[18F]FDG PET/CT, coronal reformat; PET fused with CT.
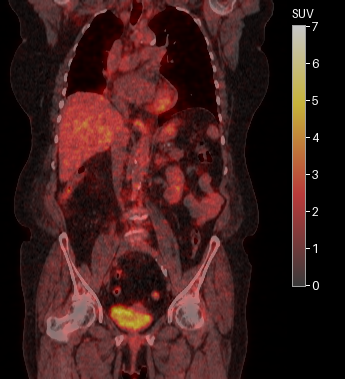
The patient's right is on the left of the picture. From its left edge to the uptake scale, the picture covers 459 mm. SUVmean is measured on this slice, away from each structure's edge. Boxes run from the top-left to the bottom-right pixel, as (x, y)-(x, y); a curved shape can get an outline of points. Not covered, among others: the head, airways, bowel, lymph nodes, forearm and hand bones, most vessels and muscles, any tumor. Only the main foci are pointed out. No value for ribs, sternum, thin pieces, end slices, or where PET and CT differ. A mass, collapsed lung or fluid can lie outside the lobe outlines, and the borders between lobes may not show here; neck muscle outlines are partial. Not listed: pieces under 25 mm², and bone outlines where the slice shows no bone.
The plane lies in the middle of the trunk.
Outlined structures:
Left adrenal gland: (154, 154)-(166, 164)
Urinary bladder: (111, 308)-(152, 329); peak SUV 5.6 in this picture
Left kidney: (163, 167)-(184, 204); SUVmean 2.1
Liver: (58, 92)-(123, 181); SUVmean 2.4
Left lower lobe: (159, 71)-(217, 125); SUVmean 0.4
Right middle lobe: (65, 73)-(105, 95); SUVmean 0.5
Left upper lobe: (149, 8)-(211, 82); SUVmean 0.4
Right upper lobe: (67, 11)-(122, 80); SUVmean 0.5
Pancreas: (169, 148)-(183, 160); SUVmean 1.3
Spleen: (206, 126)-(218, 140) and (167, 118)-(178, 127)
Stomach: (156, 128)-(175, 142); SUVmean 2.1
Myocardium: (154, 90)-(170, 108)
Left atrium: (116, 71)-(153, 104); SUVmean 1.4
Right atrium: (114, 94)-(121, 102)
Aorta: (131, 133)-(149, 190) and (137, 30)-(155, 42); SUVmean 1.8
Left iliac artery: outline (152, 248) (153, 250) (158, 251) (158, 254) (160, 255) (162, 264) (165, 268) (165, 275) (161, 269) (161, 266) (158, 264) (151, 252)
Left iliac vein: (130, 240)-(151, 254) and (166, 281)-(171, 290)
Right iliac vein: (114, 238)-(127, 260) and (103, 272)-(109, 282); SUVmean 0.9
Inferior vena cava: (111, 126)-(127, 194) and (115, 101)-(127, 119); SUVmean 1.4
Portal and splenic vein: (164, 148)-(170, 151)
Pulmonary artery: (118, 49)-(163, 70); SUVmean 1.5
Left gluteus medius: (213, 248)-(231, 312); SUVmean 1.1
Right gluteus medius: (37, 242)-(60, 318); SUVmean 0.9
Left gluteus minimus: (202, 265)-(216, 314); SUVmean 0.9
Right gluteus minimus: (51, 257)-(70, 312); SUVmean 0.9
Left iliopsoas: outline (152, 206) (158, 208) (174, 236) (181, 274) (189, 266) (195, 265) (200, 260) (207, 246) (207, 254) (203, 264) (184, 288) (176, 294) (172, 290) (169, 274) (159, 252) (157, 236) (154, 232) (154, 225) (150, 215) and (189, 334)-(200, 346); SUVmean 0.9
Right iliopsoas: outline (111, 223) (114, 229) (111, 260) (103, 272) (97, 288) (92, 290) (79, 273) (71, 258) (71, 253) (79, 265) (90, 266) (93, 260) (93, 248) (96, 240) (98, 236) (108, 230) and (69, 334)-(76, 342); SUVmean 1.0
Left ilium and acetabulum: outline (212, 236) (218, 238) (219, 245) (199, 285) (199, 292) (197, 293) (199, 301) (197, 303) (186, 303) (178, 310) (174, 310) (171, 315) (171, 322) (167, 322) (167, 310) (170, 304) (186, 288) (204, 264); SUVmean 1.5
Left pubic bone: (145, 332)-(152, 344)
Right ilium and acetabulum: outline (60, 233) (66, 235) (67, 250) (73, 267) (99, 302) (102, 313) (101, 322) (98, 320) (97, 313) (89, 305) (74, 303) (72, 299) (74, 285) (64, 253) (60, 249); SUVmean 1.4
Right pubic bone: (115, 334)-(122, 344)
Left femur: (175, 302)-(203, 329); SUVmean 0.7
Right femur: (46, 300)-(94, 340); SUVmean 0.8
Left humerus: (209, 0)-(235, 14); SUVmean 0.8
Right humerus: (54, 0)-(69, 5)
Vertebra: (139, 216)-(145, 219)
Right ribs: (93, 9)-(106, 16) and (81, 24)-(89, 33) and (73, 43)-(77, 50) and (68, 58)-(71, 65) and (64, 73)-(66, 80) and (63, 88)-(66, 95) and (59, 99)-(63, 108) and (57, 116)-(60, 121) and (54, 135)-(57, 142) and (51, 161)-(53, 168)
Left ribs: (175, 6)-(188, 12) and (194, 19)-(200, 25) and (209, 53)-(212, 59) and (212, 66)-(215, 72) and (214, 81)-(217, 87) and (216, 96)-(219, 104) and (218, 114)-(221, 121) and (220, 137)-(223, 143) and (223, 167)-(226, 173)